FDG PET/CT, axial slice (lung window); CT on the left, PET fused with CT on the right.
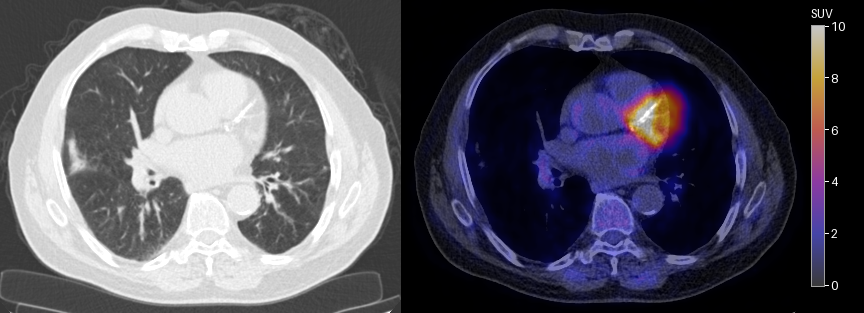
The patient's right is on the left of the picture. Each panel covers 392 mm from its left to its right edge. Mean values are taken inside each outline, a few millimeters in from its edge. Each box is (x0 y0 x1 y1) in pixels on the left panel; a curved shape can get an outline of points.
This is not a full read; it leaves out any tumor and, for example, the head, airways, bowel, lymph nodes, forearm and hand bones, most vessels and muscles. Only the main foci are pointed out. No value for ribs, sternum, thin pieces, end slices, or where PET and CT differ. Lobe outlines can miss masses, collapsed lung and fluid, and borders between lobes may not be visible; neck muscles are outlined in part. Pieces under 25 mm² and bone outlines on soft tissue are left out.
Thoracic level.
On this slice:
- Lower lobe of the left lung: (238 164 329 254); mean SUV 0.5
- Lower lobe of the right lung: (67 174 189 260); mean SUV 0.5
- Middle lobe of the right lung: (62 118 152 180); mean SUV 0.5
- Upper lobe of the left lung: (208 50 329 173); mean SUV 0.9
- Upper lobe of the right lung: (64 46 192 136); mean SUV 0.3
- Left atrium: (172 135 241 180); mean SUV 1.5
- Right atrium: (156 92 171 117)
- Aorta: (165 94 214 133) and (227 184 258 214); mean SUV 1.6
- Right ventricular outflow tract where it becomes the main pulmonary artery: (202 70 247 113); mean SUV 1.7
- Left paraspinal muscles: (215 255 258 280); mean SUV 1.4
- Right paraspinal muscles: (155 257 203 283); mean SUV 1.5
- Left scapula: (340 183 360 215); mean SUV 0.8
- Right scapula: (47 200 66 224)
- Sternum: (173 35 204 50)
- Vertebrae (parts of two levels): (187 195 227 236) and (175 240 241 263) and (205 257 212 273); mean SUV 2.2
- Right ribs: outline 91,57 95,57 84,67 72,84 69,96 62,108 62,94 71,75 and (55 150 69 206) and outline 82,231 94,238 118,266 111,265 102,259 88,245 82,236 and (142 250 175 270)
- Left ribs: (318 97 332 136) and (330 152 340 189) and (312 204 332 242) and (261 255 289 263)